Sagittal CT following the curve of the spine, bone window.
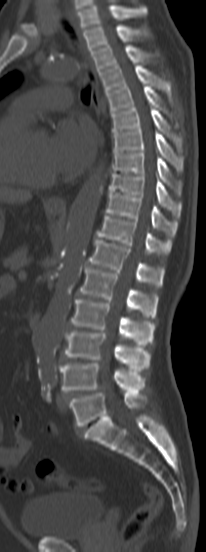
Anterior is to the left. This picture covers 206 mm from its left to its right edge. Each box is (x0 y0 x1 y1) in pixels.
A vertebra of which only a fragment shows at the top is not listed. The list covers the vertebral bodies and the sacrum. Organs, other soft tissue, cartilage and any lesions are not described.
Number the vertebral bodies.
Vertebral levels from the top down:
T1: (80 8 98 26)
T2: (85 28 105 47)
T3: (93 49 114 67)
T4: (102 68 123 88)
T5: (109 88 133 109)
T6: (114 110 139 129)
T7: (115 132 142 149)
T8: (115 153 143 173)
T9: (112 177 143 194)
T10: (109 195 140 218)
T11: (102 219 136 242)
T12: (91 241 126 269)
L1: (82 270 116 296)
L2: (73 300 108 327)
L3: (66 332 102 359)
L4: (62 363 98 389)
L5: (71 393 105 425)
Sacrum and coccyx: (84 414 184 530)